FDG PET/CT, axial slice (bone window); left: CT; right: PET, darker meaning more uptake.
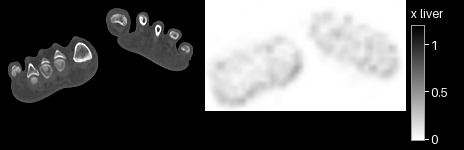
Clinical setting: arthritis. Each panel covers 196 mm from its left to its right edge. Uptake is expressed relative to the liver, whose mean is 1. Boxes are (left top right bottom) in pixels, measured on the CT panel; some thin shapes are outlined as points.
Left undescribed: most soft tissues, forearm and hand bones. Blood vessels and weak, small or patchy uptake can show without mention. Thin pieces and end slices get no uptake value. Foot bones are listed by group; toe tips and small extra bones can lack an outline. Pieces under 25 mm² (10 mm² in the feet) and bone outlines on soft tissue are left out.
Ankle or foot level.
The right metatarsal and toe bones are at (28 50 65 84) and (72 41 91 63) and (12 65 19 75), mean uptake 0.1 times the liver's. Left toe bones: (112 11 126 24) and (140 14 146 24) and (170 30 179 40) and (155 22 160 37) and (183 45 189 52).